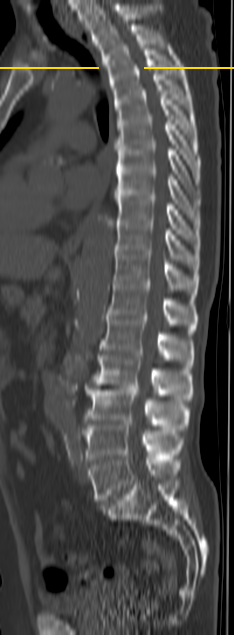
The yellow line on this side view shows where the following axial slice lies.
The line crosses the T3 vertebral body.
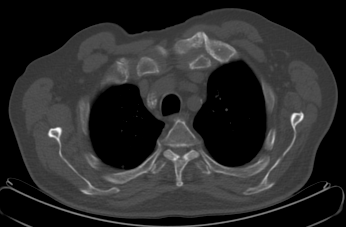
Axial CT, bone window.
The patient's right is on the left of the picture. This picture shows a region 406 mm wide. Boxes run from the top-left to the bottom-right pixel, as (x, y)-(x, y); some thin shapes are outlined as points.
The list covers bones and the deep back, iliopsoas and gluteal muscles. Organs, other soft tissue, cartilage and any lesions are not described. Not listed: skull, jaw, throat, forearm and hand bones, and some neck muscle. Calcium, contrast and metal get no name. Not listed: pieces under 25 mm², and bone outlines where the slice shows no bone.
[{"structure": "T3 vertebra", "location": "(164, 120)-(196, 146) and outline (167, 157) (178, 160) (195, 157) (189, 160) (181, 170) (180, 185) (177, 185) (174, 163)"}, {"structure": "part of T4", "location": "(151, 160)-(164, 173) and (196, 161)-(209, 173) and (164, 149)-(177, 158) and (182, 150)-(197, 158)"}, {"structure": "left 1st rib", "location": "(214, 41)-(236, 62)"}, {"structure": "left 2nd rib", "location": "(262, 82)-(274, 109)"}, {"structure": "left 3rd rib", "location": "(266, 129)-(274, 149)"}, {"structure": "left 4th rib", "location": "outline (198, 148) (220, 166) (231, 169) (242, 169) (264, 158) (268, 161) (262, 169) (245, 177) (225, 174) (212, 170) (199, 154)"}, {"structure": "right 1st rib", "location": "(106, 66)-(127, 83)"}, {"structure": "right 2nd rib", "location": "(80, 103)-(88, 131)"}, {"structure": "right 3rd rib", "location": "(86, 154)-(97, 168)"}, {"structure": "right 4th rib", "location": "outline (162, 144) (164, 148) (149, 170) (122, 183) (105, 179) (108, 175) (130, 171) (140, 166)"}, {"structure": "sternum", "location": "(173, 33)-(198, 55) and (154, 46)-(166, 57)"}, {"structure": "left clavicle", "location": "(189, 53)-(210, 68)"}, {"structure": "right clavicle", "location": "(136, 56)-(159, 75)"}, {"structure": "left scapula", "location": "outline (295, 112) (301, 112) (303, 119) (296, 125) (296, 133) (292, 145) (268, 175) (268, 180) (272, 184) (268, 188) (260, 191) (246, 193) (247, 189) (255, 187) (261, 182) (271, 166) (290, 145) (294, 136) (290, 119) (291, 115)"}, {"structure": "right scapula", "location": "outline (54, 127) (61, 128) (62, 156) (81, 176) (96, 188) (106, 190) (114, 186) (118, 190) (85, 193) (82, 190) (86, 183) (60, 156) (56, 140) (48, 136) (48, 131)"}, {"structure": "left deep back muscles", "location": "(184, 164)-(210, 183)"}, {"structure": "right deep back muscles", "location": "(150, 164)-(173, 184)"}]